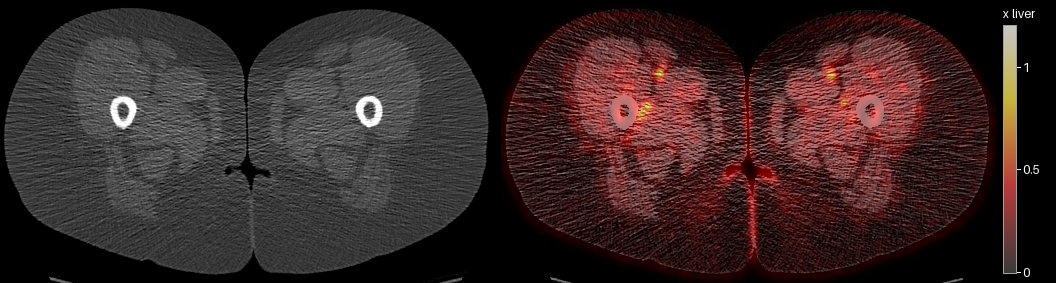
FDG PET/CT, axial view (bone window); CT on the left, PET fused with CT on the right.
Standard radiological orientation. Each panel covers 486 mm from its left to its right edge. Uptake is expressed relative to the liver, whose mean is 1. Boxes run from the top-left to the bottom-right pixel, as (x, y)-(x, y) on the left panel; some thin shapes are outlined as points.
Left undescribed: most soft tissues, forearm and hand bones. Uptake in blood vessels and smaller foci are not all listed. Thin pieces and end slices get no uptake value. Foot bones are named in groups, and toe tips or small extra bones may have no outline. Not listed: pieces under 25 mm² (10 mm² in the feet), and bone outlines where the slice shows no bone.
The slice passes through the thighs.
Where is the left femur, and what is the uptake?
At (354, 95)-(383, 128); mean uptake 0.3 times the liver's.
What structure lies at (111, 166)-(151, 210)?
Right gluteus maximus, mean uptake 0.2 times the liver's.
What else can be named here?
Right femur: (109, 94)-(137, 129); mean uptake 0.3 times the liver's